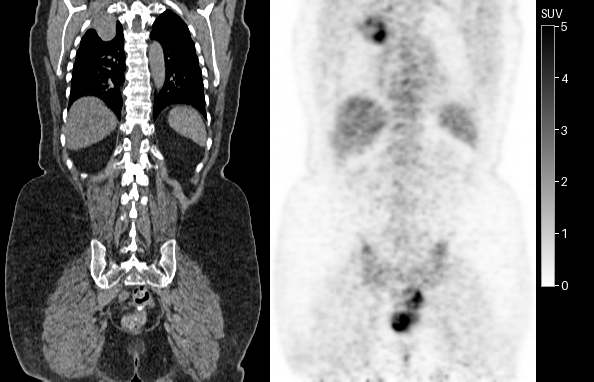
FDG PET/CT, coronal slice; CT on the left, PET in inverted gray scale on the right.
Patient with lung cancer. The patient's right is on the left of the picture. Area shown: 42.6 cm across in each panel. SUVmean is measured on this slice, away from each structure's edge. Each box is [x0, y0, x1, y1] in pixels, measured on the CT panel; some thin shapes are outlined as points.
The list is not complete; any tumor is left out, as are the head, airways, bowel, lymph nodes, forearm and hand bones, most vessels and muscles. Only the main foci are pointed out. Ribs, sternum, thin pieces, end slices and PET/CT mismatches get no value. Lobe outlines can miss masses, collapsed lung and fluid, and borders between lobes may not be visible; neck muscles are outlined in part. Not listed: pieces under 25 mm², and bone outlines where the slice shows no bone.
The plane lies in the back part of the trunk.
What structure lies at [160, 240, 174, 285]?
Left ilium, SUVmean about 1.9.
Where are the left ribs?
At [166, 2, 181, 14] and [157, 4, 164, 12] and [147, 17, 153, 23] and [188, 26, 194, 36] and [146, 32, 148, 36] and [195, 43, 199, 53] and [199, 56, 203, 65] and [202, 69, 206, 76] and [204, 81, 206, 87] and [205, 95, 208, 106] and [207, 112, 209, 121] and [149, 125, 152, 134] and [207, 139, 210, 149] and [150, 146, 160, 158] and [197, 163, 201, 171].
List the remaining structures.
Sacrum: [103, 255, 164, 287]; SUVmean about 1.7
Left scapula: outline 210,2 212,6 208,15 208,21 211,30 215,65 218,71 218,81 216,85 214,85 213,83 215,75 212,61 212,43 210,38 209,26 204,17 198,12 198,9 204,9; SUVmean about 1.1
Right scapula: outline 64,0 69,0 73,7 84,6 84,8 73,12 69,17 69,20 66,22 63,36 63,51 61,54 59,66 60,74 58,76 57,66 59,63 59,56 62,48 62,34 64,24 69,14
Right deep back muscles: [92, 182, 127, 257] and [120, 0, 133, 3]; SUVmean about 0.7
Right lower lobe: [69, 30, 124, 119]; SUVmean about 0.6, well below the liver
Spleen: [168, 107, 206, 145]; SUVmean about 2.1, similar to the liver
Left lower lobe: [150, 28, 205, 117]; SUVmean about 0.5, well below the liver
Right ribs: [108, 4, 117, 12] and [119, 15, 124, 21] and [81, 21, 88, 31] and [124, 30, 126, 36] and [75, 37, 79, 46] and [70, 51, 75, 59] and [67, 64, 71, 70] and [66, 73, 70, 81] and [66, 88, 69, 96] and [62, 109, 65, 121] and [120, 125, 123, 130] and [61, 135, 63, 145] and [114, 146, 121, 154] and [67, 159, 70, 168] and [80, 174, 85, 177]
Left gluteus maximus: [169, 258, 220, 375]; SUVmean about 0.7
Vertebrae (parts of 16 levels): [131, 2, 145, 8] and [117, 2, 157, 18] and [124, 15, 132, 31] and [141, 17, 146, 31] and [125, 34, 146, 48] and [125, 49, 146, 61] and [125, 62, 148, 76] and [125, 75, 150, 89] and [124, 90, 150, 106] and [125, 105, 149, 121] and [124, 122, 135, 132] and [139, 122, 148, 134] and [123, 139, 129, 149] and [141, 139, 148, 151] and [113, 152, 151, 184] and [155, 165, 157, 168] and [122, 174, 124, 184] and [143, 174, 147, 184] and [125, 184, 138, 201] and [121, 195, 124, 203] and [143, 197, 146, 203] and [129, 202, 136, 216] and [129, 223, 135, 237] and [122, 238, 136, 252]; SUVmean about 2.0
Left upper lobe: [153, 9, 194, 53]; SUVmean about 0.4, well below the liver
Right gluteus maximus: [45, 258, 101, 375]; SUVmean about 0.7
Left deep back muscles: [138, 170, 173, 248] and [142, 0, 152, 3]; SUVmean about 0.7
Aorta: [148, 41, 164, 91]; SUVmean about 1.5, below the liver
Right upper lobe: [113, 21, 122, 40]
Liver: [65, 97, 116, 149]; SUVmean about 2.2
Right ilium: [91, 240, 105, 287]; SUVmean about 1.8
Left gluteus medius: [176, 245, 185, 259]
Right gluteus medius: [84, 247, 90, 261]
A focus of increased uptake lies in the chest, right of the midline, next to the right lower lobe and the right upper lobe, at [96, 19, 116, 42]; peak over SUV 5, where the scale ends.
There is also increased uptake at [122, 313, 140, 330] and [142, 292, 150, 302] (highest among them: peak over SUV 5, where the scale ends).